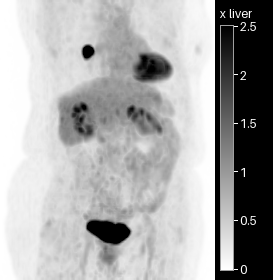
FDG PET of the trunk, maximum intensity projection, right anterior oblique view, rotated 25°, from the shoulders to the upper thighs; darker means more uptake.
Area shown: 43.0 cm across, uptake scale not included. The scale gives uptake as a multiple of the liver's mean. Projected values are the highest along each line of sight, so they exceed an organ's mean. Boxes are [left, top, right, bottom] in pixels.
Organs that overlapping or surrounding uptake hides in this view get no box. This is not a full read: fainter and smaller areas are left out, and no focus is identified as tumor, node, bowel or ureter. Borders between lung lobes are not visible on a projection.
Heart, [104, 44, 173, 85], peak above 2.5 times the liver's mean, the top of the scale. Liver, [56, 77, 161, 153], projected value about 1.1 x the liver's mean. Right kidney [64, 99, 99, 143]: peak above 2.5 times the liver's mean, the top of the scale. The left kidney is at [120, 102, 164, 150], peak above 2.5 times the liver's mean, the top of the scale. Urinary bladder [84, 219, 132, 245]: peak above 2.5 times the liver's mean, the top of the scale.
Focal uptake in the right lung field, in or next to the right lower lobe, at [81, 44, 95, 60]: peak above 2.5 times the liver's mean, the top of the scale.